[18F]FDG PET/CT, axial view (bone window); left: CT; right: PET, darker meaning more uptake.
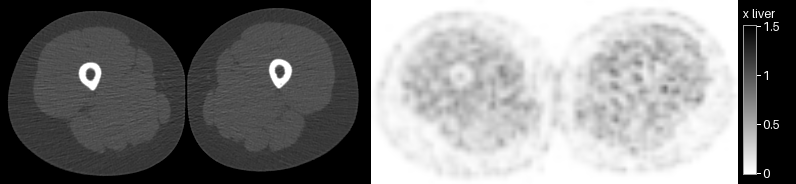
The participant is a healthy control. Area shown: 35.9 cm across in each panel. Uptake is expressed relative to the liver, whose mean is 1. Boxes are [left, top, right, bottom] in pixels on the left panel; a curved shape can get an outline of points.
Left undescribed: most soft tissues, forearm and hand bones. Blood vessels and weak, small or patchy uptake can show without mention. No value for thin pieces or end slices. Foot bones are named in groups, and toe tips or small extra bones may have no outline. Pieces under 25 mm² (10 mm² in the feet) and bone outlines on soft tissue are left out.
Thigh level.
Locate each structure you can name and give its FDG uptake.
Left femur [268, 58, 292, 88]: mean uptake 0.2 times the liver's. Right femur [78, 61, 101, 90]: mean uptake 0.2 times the liver's.